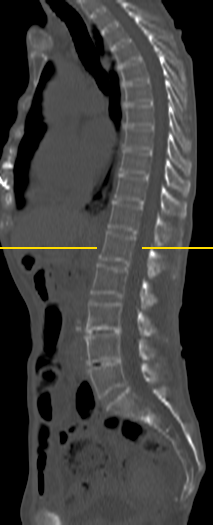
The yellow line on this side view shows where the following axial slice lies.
The slice is at L1.
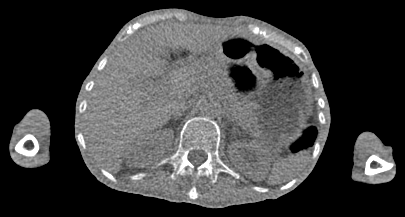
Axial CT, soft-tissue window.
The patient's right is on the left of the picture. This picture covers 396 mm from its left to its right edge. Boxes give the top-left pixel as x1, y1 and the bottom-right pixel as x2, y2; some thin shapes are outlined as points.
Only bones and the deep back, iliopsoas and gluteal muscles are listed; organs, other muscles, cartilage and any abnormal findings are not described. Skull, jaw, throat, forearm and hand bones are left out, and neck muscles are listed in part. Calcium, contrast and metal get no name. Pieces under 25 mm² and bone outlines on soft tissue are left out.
| Structure | Location |
|---|---|
| part of T12 | x1=190 y1=188 x2=196 y2=198 |
| L1 | outline 194,117 204,117 216,123 220,131 216,155 238,178 221,170 213,181 207,167 197,168 208,159 205,149 200,147 187,151 186,159 193,167 184,165 173,178 171,176 174,166 162,162 176,153 182,129 |
| left rib 6 | x1=298 y1=53 x2=305 y2=58 |
| left rib 7 | x1=313 y1=74 x2=317 y2=85 |
| left rib 8 | x1=319 y1=99 x2=323 y2=107 |
| left rib 9 | x1=319 y1=112 x2=324 y2=122 |
| left rib 10 | x1=314 y1=145 x2=320 y2=156 |
| left rib 11 | x1=282 y1=180 x2=295 y2=188 |
| left rib 12 | x1=254 y1=188 x2=267 y2=192 |
| right rib 6 | x1=119 y1=26 x2=130 y2=38 |
| right rib 7 | x1=99 y1=59 x2=106 y2=68 |
| right rib 8 | x1=87 y1=82 x2=92 y2=88 |
| right rib 9 | x1=79 y1=100 x2=86 y2=110 |
| right rib 10 | x1=77 y1=134 x2=84 y2=147 |
| right rib 11 | x1=102 y1=169 x2=113 y2=179 |
| right rib 12 | x1=131 y1=174 x2=143 y2=178 |
| left humerus | x1=365 y1=155 x2=391 y2=175 |
| right humerus | x1=15 y1=134 x2=38 y2=156 |
| left paraspinal muscles | x1=202 y1=176 x2=250 y2=202 |
| right paraspinal muscles | x1=145 y1=173 x2=187 y2=198 |